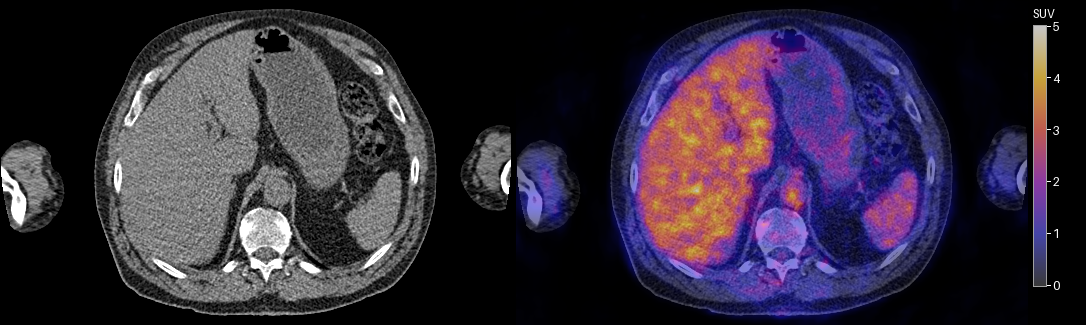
18F-FDG PET/CT, axial slice; left: CT; right: fused PET/CT.
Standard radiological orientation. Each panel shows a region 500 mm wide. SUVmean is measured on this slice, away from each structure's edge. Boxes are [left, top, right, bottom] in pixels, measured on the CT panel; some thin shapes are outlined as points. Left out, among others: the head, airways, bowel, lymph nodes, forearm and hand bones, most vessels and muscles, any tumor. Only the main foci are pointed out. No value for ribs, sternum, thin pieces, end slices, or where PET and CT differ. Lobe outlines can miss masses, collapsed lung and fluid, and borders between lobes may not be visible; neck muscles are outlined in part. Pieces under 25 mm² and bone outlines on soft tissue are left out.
The slice passes through the abdomen.
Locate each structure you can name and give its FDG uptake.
[{"structure": "right adrenal gland", "location": "[232, 182, 236, 195]"}, {"structure": "liver", "location": "[123, 30, 259, 264]", "uptake": "SUVmean 3.0"}, {"structure": "spleen", "location": "[346, 171, 400, 249]", "uptake": "SUVmean 2.1"}, {"structure": "stomach", "location": "[249, 26, 348, 187]", "uptake": "SUVmean 1.3"}, {"structure": "aorta", "location": "[264, 177, 290, 206]", "uptake": "SUVmean 2.5"}, {"structure": "inferior vena cava", "location": "[229, 159, 248, 175]"}, {"structure": "portal and splenic vein", "location": "[204, 105, 220, 141]"}, {"structure": "left deep back muscles", "location": "[272, 270, 348, 298]", "uptake": "SUVmean 0.9"}, {"structure": "right deep back muscles", "location": "[188, 273, 259, 298]", "uptake": "SUVmean 1.2"}, {"structure": "left humerus", "location": "[501, 161, 511, 191]"}, {"structure": "right humerus", "location": "[2, 169, 25, 223]", "uptake": "SUVmean 0.9"}, {"structure": "vertebra", "location": "[240, 219, 291, 253] and [251, 259, 280, 281]", "uptake": "SUVmean 1.3"}, {"structure": "right ribs", "location": "[124, 94, 143, 124] and [115, 160, 120, 189] and [152, 257, 183, 276] and [223, 262, 235, 271]"}, {"structure": "left ribs", "location": "[389, 96, 404, 121] and [412, 156, 417, 182] and [365, 242, 391, 267] and [300, 262, 320, 272]"}]